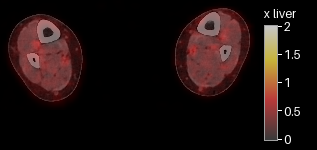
PET/CT with FDG, transverse slice; PET fused with CT.
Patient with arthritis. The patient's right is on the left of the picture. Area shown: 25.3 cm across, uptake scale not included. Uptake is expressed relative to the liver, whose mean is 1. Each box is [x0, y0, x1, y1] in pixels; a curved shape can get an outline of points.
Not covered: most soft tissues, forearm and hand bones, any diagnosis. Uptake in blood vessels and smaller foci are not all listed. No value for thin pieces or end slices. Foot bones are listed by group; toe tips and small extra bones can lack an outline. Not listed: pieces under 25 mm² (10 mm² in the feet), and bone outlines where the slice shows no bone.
Lower legs.
Anatomy and uptake:
Left fibula: [220, 45, 231, 61]
Right fibula: [27, 53, 39, 67]
Left tibia: [197, 11, 221, 36]; mean uptake 0.1 times the liver's
Right tibia: [37, 19, 59, 42]; mean uptake 0.1 times the liver's